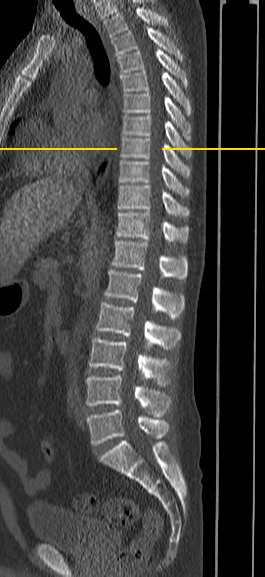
Sagittal CT along the spine; the yellow line, broken over the vertebra, marks the level of the next picture.
The line runs through the body of T8.
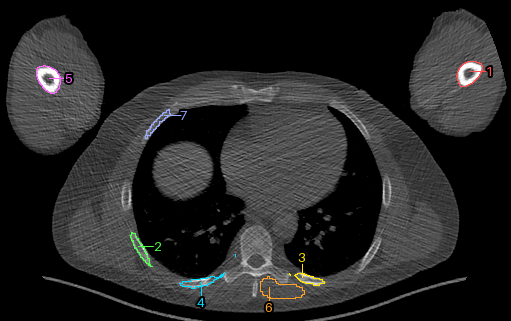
CT, axial slice, bone window.
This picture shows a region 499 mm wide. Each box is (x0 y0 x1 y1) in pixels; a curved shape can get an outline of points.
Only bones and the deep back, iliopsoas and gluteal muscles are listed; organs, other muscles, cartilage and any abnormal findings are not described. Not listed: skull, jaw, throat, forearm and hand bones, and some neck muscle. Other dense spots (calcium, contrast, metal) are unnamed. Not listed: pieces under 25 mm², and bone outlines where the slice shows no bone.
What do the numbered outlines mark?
1: left humerus
2: right 7th rib
3: left 8th rib
4: right 8th rib
5: right humerus
6: left deep back muscles
7: right 5th rib
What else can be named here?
Part of T7: (253 281 256 295)
T8 vertebra: (223 226 287 282)
Left 5th rib: (340 106 369 137)
Left 6th rib: (384 176 390 206)
Left 7th rib: (359 238 381 271)
Right 6th rib: (122 182 130 209)
Sternum: (238 87 274 102)
Right deep back muscles: (210 276 250 298)